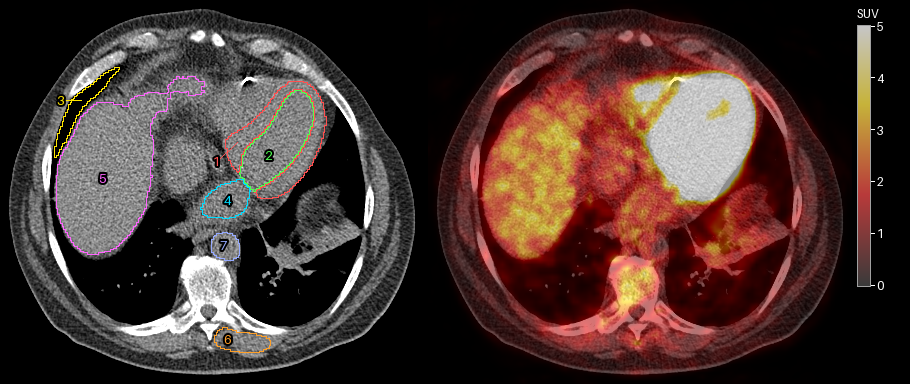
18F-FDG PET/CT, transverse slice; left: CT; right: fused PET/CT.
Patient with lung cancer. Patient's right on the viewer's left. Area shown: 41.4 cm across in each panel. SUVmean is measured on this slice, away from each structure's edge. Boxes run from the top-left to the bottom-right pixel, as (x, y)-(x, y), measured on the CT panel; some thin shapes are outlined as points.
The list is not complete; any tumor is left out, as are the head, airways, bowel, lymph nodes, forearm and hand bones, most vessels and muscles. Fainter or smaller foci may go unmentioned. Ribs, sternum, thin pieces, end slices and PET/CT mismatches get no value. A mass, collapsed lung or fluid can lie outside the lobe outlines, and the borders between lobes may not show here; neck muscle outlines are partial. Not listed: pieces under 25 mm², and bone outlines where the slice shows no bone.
Lower chest and upper abdomen.
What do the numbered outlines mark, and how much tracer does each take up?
1: heart muscle, above the display maximum of SUV 5
2: left ventricle, above the display maximum of SUV 5
3: middle lobe of the right lung
4: left atrium, mean SUV 1.9
5: liver, mean SUV 2.8
6: left paraspinal muscles, mean SUV 1.2
7: aorta, mean SUV 1.4
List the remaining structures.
Lower lobe of the left lung: outline (251, 229) (250, 240) (258, 253) (253, 278) (257, 286) (270, 295) (308, 290) (317, 279) (318, 264) (333, 267) (340, 262) (343, 257) (341, 244) (360, 236) (360, 245) (346, 282) (327, 308) (298, 325) (271, 325) (248, 314) (240, 300) (237, 272) (242, 263) (242, 236) and (345, 169)-(363, 226) and (279, 192)-(300, 224); mean SUV 0.6
Lower lobe of the right lung: (53, 201)-(192, 323) and (53, 158)-(56, 177); mean SUV 0.7
Upper lobe of the left lung: (294, 112)-(360, 215); mean SUV 0.6
Right atrium: (160, 135)-(209, 189); mean SUV 2.0
Right ventricle: (204, 76)-(287, 138); above the display maximum of SUV 5
IVC: (168, 183)-(196, 192)
Right paraspinal muscles: (147, 329)-(204, 351); mean SUV 1.2
Vertebrae (parts of two levels): (171, 256)-(238, 332) and (200, 324)-(218, 339); mean SUV 2.8
Right ribs: (70, 70)-(92, 95) and (43, 147)-(50, 191) and (50, 235)-(73, 286) and (182, 303)-(188, 310) and (122, 316)-(172, 334)
Left ribs: outline (327, 81) (352, 112) (358, 137) (334, 99) (326, 89) (322, 88) and (364, 189)-(372, 228) and outline (359, 258) (361, 258) (361, 265) (352, 286) (330, 314) (341, 297) (348, 276) (353, 271) and outline (230, 301) (255, 320) (283, 329) (283, 333) (271, 334) (247, 328) (229, 311)